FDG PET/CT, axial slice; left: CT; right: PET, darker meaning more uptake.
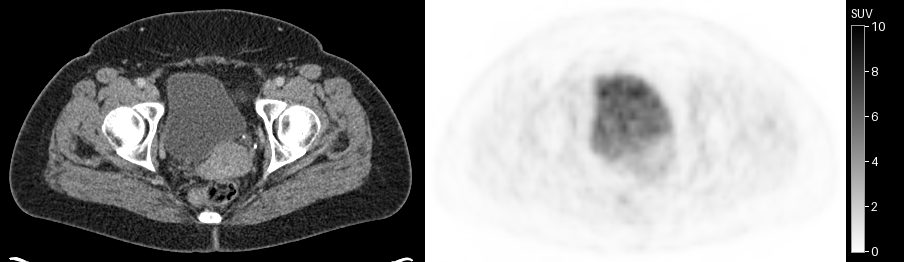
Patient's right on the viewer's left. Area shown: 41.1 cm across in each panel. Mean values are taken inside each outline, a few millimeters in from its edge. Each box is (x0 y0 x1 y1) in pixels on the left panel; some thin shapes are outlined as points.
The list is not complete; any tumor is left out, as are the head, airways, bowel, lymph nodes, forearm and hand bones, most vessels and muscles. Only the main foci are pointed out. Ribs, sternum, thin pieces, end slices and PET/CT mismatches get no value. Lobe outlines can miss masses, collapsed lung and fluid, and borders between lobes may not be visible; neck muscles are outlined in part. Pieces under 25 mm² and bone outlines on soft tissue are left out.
The slice passes through the pelvis.
Anatomy and uptake:
Urinary bladder: (164 73 245 158); peak SUV 7.8 in this picture
Left external iliac or femoral artery: (274 76 284 86)
Right external iliac or femoral artery: (136 78 146 86)
Left external iliac or femoral vein: (264 82 275 97)
Right external iliac or femoral vein: (145 84 158 98)
Left gluteus maximus: (236 155 367 223); SUVmean 0.7
Right gluteus maximus: (51 164 183 221); SUVmean 0.7
Left gluteus medius: (333 145 352 158)
Right gluteus medius: (54 107 87 163); SUVmean 0.7
Left gluteus minimus: (322 104 336 147)
Right gluteus minimus: outline 87,127 92,130 96,140 109,150 112,157 108,158 99,154 82,140 80,135 83,128
Left iliopsoas: (277 76 312 101); SUVmean 0.9
Right iliopsoas: (108 78 143 101); SUVmean 0.8
Left hip bone around the acetabulum: outline 258,98 285,104 280,117 274,120 273,128 288,143 305,149 302,156 267,175 272,149 266,124 255,109; SUVmean 1.3
Right hip bone around the acetabulum: (117 103 164 169); SUVmean 1.2
Coccyx or lowest sacrum: (198 212 220 222)
Left femur: (278 105 320 149); SUVmean 0.7
Right femur: (102 106 144 148); SUVmean 0.7